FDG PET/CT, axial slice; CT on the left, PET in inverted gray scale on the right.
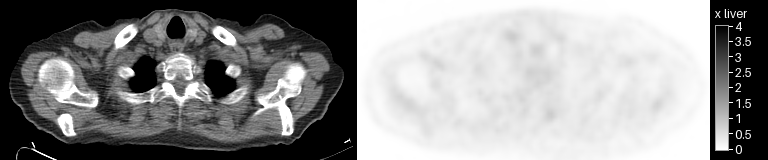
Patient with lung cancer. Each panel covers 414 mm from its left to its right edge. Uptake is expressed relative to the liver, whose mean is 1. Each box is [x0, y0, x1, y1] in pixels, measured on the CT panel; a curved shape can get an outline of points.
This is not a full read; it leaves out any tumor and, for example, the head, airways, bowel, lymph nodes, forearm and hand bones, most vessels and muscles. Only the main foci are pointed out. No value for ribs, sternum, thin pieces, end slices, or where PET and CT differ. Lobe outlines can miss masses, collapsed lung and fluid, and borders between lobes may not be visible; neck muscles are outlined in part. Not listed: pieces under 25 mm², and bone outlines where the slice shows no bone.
The slice passes through the thoracic inlet.
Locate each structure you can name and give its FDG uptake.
Structures:
- Left upper lobe: [207, 62, 232, 93]
- Right upper lobe: [132, 59, 154, 90]
- Left thyroid lobe: [190, 23, 196, 40]
- Right thyroid lobe: [154, 23, 164, 40]
- Left deep back muscles: [184, 99, 209, 123]; mean uptake 0.6 times the liver's
- Right deep back muscles: [152, 98, 175, 123]; mean uptake 0.5 times the liver's
- Left clavicle: [215, 27, 236, 46]
- Right clavicle: [115, 26, 135, 48]
- Left humerus: [281, 64, 306, 85]
- Right humerus: [38, 58, 74, 97]; mean uptake 0.1 times the liver's
- Left scapula: [257, 78, 300, 134]; mean uptake 0.3 times the liver's
- Right scapula: [55, 84, 97, 107] and [57, 114, 73, 135]; mean uptake 0.4 times the liver's
- Vertebrae (parts of three levels): [166, 53, 192, 63] and [164, 65, 192, 79] and [152, 83, 173, 102] and [183, 85, 209, 102] and [170, 91, 185, 107]; mean uptake 0.7 times the liver's
- Right ribs: [119, 66, 133, 77] and [121, 87, 161, 103]
- Left ribs: [225, 66, 239, 76] and [223, 89, 244, 103]